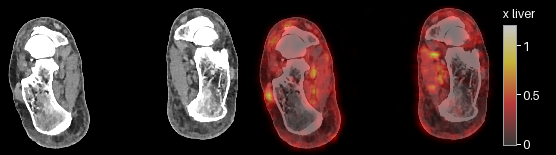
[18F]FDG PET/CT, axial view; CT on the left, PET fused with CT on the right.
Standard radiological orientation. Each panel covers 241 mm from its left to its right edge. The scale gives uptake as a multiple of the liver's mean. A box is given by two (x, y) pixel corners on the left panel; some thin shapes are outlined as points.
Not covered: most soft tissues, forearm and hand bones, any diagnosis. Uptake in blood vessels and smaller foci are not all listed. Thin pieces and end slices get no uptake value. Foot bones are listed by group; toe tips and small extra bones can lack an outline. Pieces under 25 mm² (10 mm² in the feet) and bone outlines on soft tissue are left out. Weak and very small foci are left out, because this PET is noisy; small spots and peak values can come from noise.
The slice passes through the ankles or feet.
| Structure | Location | Uptake |
|---|---|---|
| left tarsal bones | (177, 16)-(229, 121) | mean uptake 0.1 times the liver's |
| right tarsal bones | (22, 26)-(70, 134) | mean uptake 0.1 times the liver's |